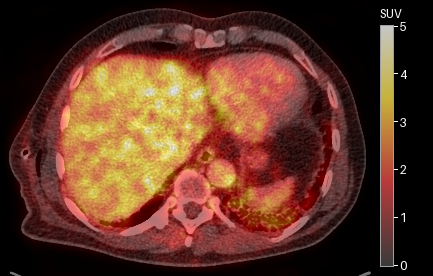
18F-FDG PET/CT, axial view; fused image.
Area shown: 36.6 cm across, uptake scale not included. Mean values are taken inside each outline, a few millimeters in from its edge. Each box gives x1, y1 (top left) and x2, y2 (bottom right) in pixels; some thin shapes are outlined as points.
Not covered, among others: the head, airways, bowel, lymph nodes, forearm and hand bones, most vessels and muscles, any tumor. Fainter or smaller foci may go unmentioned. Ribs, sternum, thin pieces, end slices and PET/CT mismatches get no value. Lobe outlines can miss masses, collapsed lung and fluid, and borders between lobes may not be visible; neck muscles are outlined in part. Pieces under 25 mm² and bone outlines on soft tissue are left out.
Level of the lung bases and upper abdomen.
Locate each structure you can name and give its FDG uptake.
Outlined structures:
Liver: x1=63 y1=56 x2=207 y2=220; SUVmean 3.1
Right lower lobe: outline 154,194 161,197 155,210 139,223 130,224 129,218 139,213 150,200 154,199 and x1=165 y1=173 x2=173 y2=184
Right middle lobe: x1=156 y1=44 x2=172 y2=49
Left upper lobe: x1=313 y1=104 x2=320 y2=111
Spleen: x1=251 y1=179 x2=292 y2=204
Stomach: x1=247 y1=153 x2=266 y2=169
Myocardium: x1=228 y1=71 x2=307 y2=139; SUVmean 2.1
Left ventricle: x1=271 y1=85 x2=287 y2=101
Right ventricle: x1=202 y1=51 x2=295 y2=107; SUVmean 2.1
Aorta: x1=207 y1=159 x2=235 y2=187; SUVmean 2.7
Inferior vena cava: x1=168 y1=133 x2=199 y2=164; SUVmean 3.2
Left deep back muscles: x1=194 y1=224 x2=250 y2=252; SUVmean 1.1
Right deep back muscles: x1=136 y1=222 x2=184 y2=247; SUVmean 1.3
Sternum: x1=195 y1=32 x2=224 y2=47
Vertebrae (parts of three levels): x1=174 y1=170 x2=193 y2=193 and x1=173 y1=199 x2=186 y2=215 and x1=199 y1=208 x2=210 y2=215 and x1=174 y1=213 x2=212 y2=232 and x1=157 y1=219 x2=167 y2=227 and x1=185 y1=236 x2=190 y2=246
Right ribs: x1=97 y1=39 x2=121 y2=56 and x1=70 y1=68 x2=81 y2=89 and x1=60 y1=107 x2=69 y2=130 and x1=57 y1=154 x2=64 y2=178 and outline 170,197 173,206 154,225 133,234 124,233 149,219 and x1=65 y1=199 x2=99 y2=230
Left ribs: x1=294 y1=51 x2=316 y2=76 and x1=328 y1=85 x2=336 y2=107 and x1=333 y1=130 x2=338 y2=150 and x1=322 y1=171 x2=330 y2=196 and x1=211 y1=198 x2=234 y2=227 and x1=271 y1=217 x2=307 y2=241